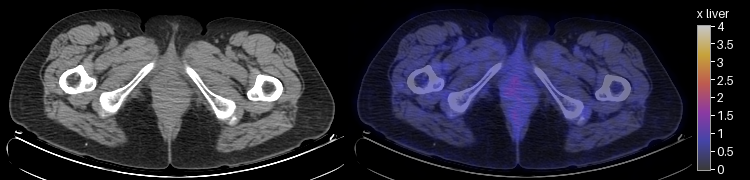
PET/CT with FDG, axial view; CT on the left, PET fused with CT on the right.
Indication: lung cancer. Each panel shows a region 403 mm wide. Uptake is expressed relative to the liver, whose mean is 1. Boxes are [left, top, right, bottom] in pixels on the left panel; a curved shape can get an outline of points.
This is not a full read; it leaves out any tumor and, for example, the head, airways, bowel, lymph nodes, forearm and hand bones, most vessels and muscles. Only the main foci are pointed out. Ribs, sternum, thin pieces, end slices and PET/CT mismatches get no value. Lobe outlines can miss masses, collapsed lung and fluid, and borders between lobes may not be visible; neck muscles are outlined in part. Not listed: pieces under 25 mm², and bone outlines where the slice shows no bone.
Pelvis.
[{"structure": "left gluteus maximus", "location": "[219, 110, 292, 150]", "uptake": "mean uptake 0.4 times the liver's"}, {"structure": "right gluteus maximus", "location": "[47, 101, 123, 144]", "uptake": "mean uptake 0.4 times the liver's"}, {"structure": "left iliopsoas", "location": "[251, 70, 256, 75]"}, {"structure": "right iliopsoas", "location": "[85, 59, 90, 67]"}, {"structure": "left inferior pubic (ischiopubic) ramus and ischium", "location": "outline 184,66 193,70 212,93 233,102 235,107 231,116 223,119 217,116 211,104 185,72", "uptake": "mean uptake 0.5 times the liver's"}, {"structure": "right inferior pubic (ischiopubic) ramus and ischium", "location": "outline 150,63 153,64 152,68 127,93 118,108 113,112 104,109 100,102 101,95 124,87", "uptake": "mean uptake 0.5 times the liver's"}, {"structure": "left femur", "location": "[248, 75, 282, 101]", "uptake": "mean uptake 0.4 times the liver's"}, {"structure": "right femur", "location": "[59, 65, 95, 94]", "uptake": "mean uptake 0.5 times the liver's"}]